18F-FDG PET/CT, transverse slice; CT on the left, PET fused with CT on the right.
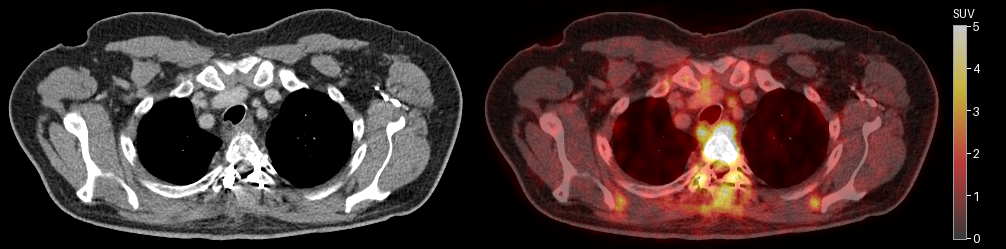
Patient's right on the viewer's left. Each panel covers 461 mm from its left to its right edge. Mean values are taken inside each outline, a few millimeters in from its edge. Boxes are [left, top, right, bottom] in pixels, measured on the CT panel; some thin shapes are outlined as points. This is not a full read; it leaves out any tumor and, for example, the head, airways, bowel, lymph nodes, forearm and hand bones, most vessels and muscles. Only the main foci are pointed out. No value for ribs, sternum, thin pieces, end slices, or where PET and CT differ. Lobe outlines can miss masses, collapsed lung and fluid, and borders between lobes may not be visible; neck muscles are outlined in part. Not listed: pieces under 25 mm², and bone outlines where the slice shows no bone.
Chest.
Left lower lobe: [288, 179, 307, 186]. Left upper lobe [267, 90, 352, 184]: SUVmean about 0.6. Right upper lobe, [139, 99, 219, 183], SUVmean about 0.6. Left deep back muscles, [248, 187, 281, 209], SUVmean about 2.2. Right deep back muscles [207, 189, 241, 212]: SUVmean about 2.1. Left clavicle, [254, 61, 274, 86], SUVmean about 1.6. Right clavicle [193, 66, 223, 89]: SUVmean about 1.9. Left scapula outline 400,117 404,125 391,136 391,153 378,178 378,188 388,194 381,199 360,200 347,210 346,199 363,184 370,184 382,166 389,151 387,125: SUVmean about 0.9. Right scapula outline 72,112 78,113 85,122 90,156 98,169 105,169 98,170 113,173 114,177 126,183 137,198 136,206 128,200 126,190 116,187 122,186 113,180 96,180 89,200 78,195 86,181 87,171 80,142 64,124 65,117: SUVmean about 1.0. Sternum: [217, 57, 259, 73]. The vertebrae (parts of three levels) are at [239, 136, 253, 143] and [227, 139, 259, 163] and [247, 168, 258, 180] and [264, 176, 273, 189], overlapped by the focus. The right ribs are at [170, 84, 189, 99] and [136, 99, 152, 114] and [122, 136, 135, 164] and outline 221,165 220,172 211,183 190,194 171,197 147,186 147,182 150,182 160,187 183,187 199,181. The left ribs are at [282, 72, 307, 91] and [328, 88, 343, 103] and [353, 119, 363, 140] and [350, 145, 364, 172] and [264, 159, 274, 173] and [313, 189, 333, 198].
A focus of increased uptake lies at the edge of the spine, at [228, 123, 262, 164]; peak over SUV 5, where the scale ends. A focus of increased uptake lies in the chest, right of the midline, next to the spine, at [221, 128, 231, 139]; peak over SUV 5, where the scale ends.